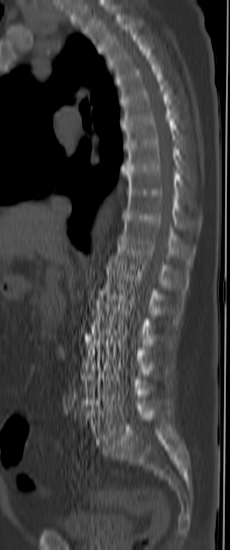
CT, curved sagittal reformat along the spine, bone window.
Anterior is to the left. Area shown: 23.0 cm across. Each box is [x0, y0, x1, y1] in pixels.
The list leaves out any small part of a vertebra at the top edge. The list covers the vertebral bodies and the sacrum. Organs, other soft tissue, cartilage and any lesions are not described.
Vertebral bodies, top to bottom:
C7: [65, 0, 81, 15] (cut by the top edge)
T1: [77, 10, 95, 29]
T2: [89, 25, 108, 46]
T3: [104, 43, 122, 61]
T4: [115, 60, 135, 79]
T5: [119, 78, 143, 99]
T6: [124, 100, 152, 119]
T7: [126, 120, 157, 144]
T8: [127, 149, 159, 169]
T9: [129, 170, 161, 194]
T10: [128, 195, 161, 219]
T11: [122, 220, 156, 244]
T12: [110, 248, 150, 270]
L1: [104, 270, 136, 304]
L2: [92, 305, 127, 335]
L3: [83, 340, 121, 369]
L4: [86, 375, 119, 404]
L5: [92, 405, 125, 439]
Sacrum and coccyx: [103, 425, 189, 539]